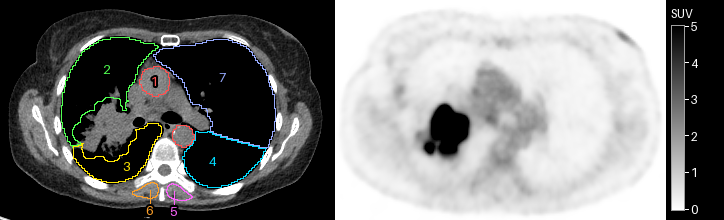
PET/CT with FDG, axial slice; left: CT; right: PET, darker meaning more uptake.
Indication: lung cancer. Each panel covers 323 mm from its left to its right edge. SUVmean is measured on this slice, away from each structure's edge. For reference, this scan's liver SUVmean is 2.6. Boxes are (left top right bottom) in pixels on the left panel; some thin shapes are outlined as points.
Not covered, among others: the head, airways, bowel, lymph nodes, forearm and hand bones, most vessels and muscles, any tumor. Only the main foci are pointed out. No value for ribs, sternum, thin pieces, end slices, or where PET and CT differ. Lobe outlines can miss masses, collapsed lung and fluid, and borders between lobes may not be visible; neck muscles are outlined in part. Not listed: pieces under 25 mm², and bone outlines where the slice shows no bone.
Thoracic level.
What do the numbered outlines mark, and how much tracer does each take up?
1: aorta, mean SUV 2.0, below the liver
2: upper lobe of the right lung, mean SUV 0.4, well below the liver
3: lower lobe of the right lung, mean SUV 0.7, well below the liver
4: lower lobe of the left lung, mean SUV 0.4, well below the liver
5: left paraspinal muscles, mean SUV 0.9
6: right paraspinal muscles, mean SUV 1.0
7: upper lobe of the left lung, mean SUV 0.3, well below the liver
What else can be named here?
Pulmonary artery: (165 88 207 129) and (137 106 155 113); mean SUV 1.9, below the liver
Left scapula: (272 119 298 158)
Right scapula: (32 106 56 153)
Sternum: (161 35 179 45)
Vertebrae (parts of two levels): outline 164,139 176,147 178,163 175,171 189,182 191,191 173,179 163,183 151,179 135,185 137,179 153,170 153,149 and (160 188 163 199); mean SUV 2.0
Right ribs: (81 37 99 51) and (57 77 64 94) and (55 118 60 133) and (63 148 71 163) and (146 161 151 173) and (86 177 106 188)
Left ribs: (229 36 249 46) and (269 77 276 92) and (275 114 281 130) and (260 149 271 168) and (178 163 194 188) and (212 185 240 194)
Focal uptake in the right lung field, in or next to the lower lobe of the right lung, at (89 104 134 155): peak above the display maximum of SUV 5.